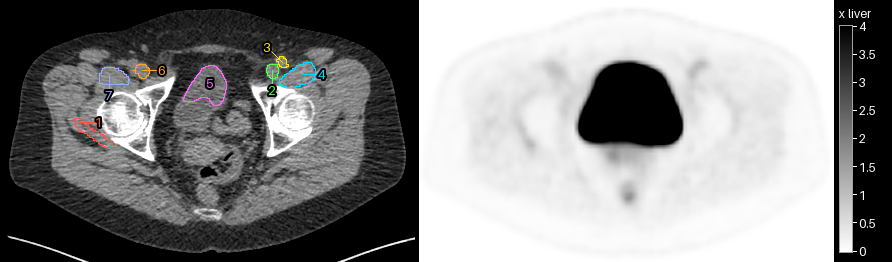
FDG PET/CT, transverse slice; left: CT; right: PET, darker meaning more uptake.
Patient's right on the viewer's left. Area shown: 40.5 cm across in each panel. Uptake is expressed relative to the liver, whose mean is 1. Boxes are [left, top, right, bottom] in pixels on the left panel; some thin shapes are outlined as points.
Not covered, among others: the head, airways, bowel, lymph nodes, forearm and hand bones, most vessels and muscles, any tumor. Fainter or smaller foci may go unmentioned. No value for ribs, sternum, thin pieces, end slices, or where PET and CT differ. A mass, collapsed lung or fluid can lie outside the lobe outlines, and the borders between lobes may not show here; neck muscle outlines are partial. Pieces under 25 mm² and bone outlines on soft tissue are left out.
Pelvis.
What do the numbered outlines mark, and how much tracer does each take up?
1: right gluteus minimus
2: left femoral vein
3: left femoral artery
4: left iliopsoas muscle, about 0.4 x liver
5: bladder, peak above the display maximum of 4 x liver
6: right femoral vein
7: right iliopsoas muscle, about 0.4 x liver
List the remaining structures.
Right femoral artery: [127, 59, 137, 69]
Left gluteus maximus: outline 356,134 362,142 362,155 351,177 258,220 248,223 230,220 233,208 253,190 281,176 326,167; about 0.3 x liver
Right gluteus maximus: outline 59,145 64,145 87,164 134,176 168,191 185,210 185,218 180,223 161,220 72,183 56,166; about 0.3 x liver
Left gluteus medius: outline 352,91 362,94 357,111 357,133 340,148 334,160 322,164 307,163 316,147 338,124 344,96; about 0.4 x liver
Right gluteus medius: [49, 99, 94, 158]; about 0.4 x liver
Left gluteus minimus: outline 330,87 337,88 334,121 322,137 304,149 307,138 323,117; about 0.4 x liver
Left pelvic bone around the acetabulum: [252, 87, 311, 155]; about 0.4 x liver
Right iliac bone, acetabulum and superior pubic ramus: outline 170,78 174,78 168,95 158,104 149,131 148,144 152,154 152,160 149,160 116,143 113,138 115,133 132,130 138,123 144,105 136,101 136,90; about 0.5 x liver
Coccyx or lowest sacrum: [195, 208, 220, 218]
Left femur: [278, 92, 315, 130]; about 0.2 x liver
Right femur: [96, 92, 143, 136]; about 0.2 x liver
On PET there is increased uptake at [158, 61, 263, 147], in or next to the bladder (peak above the display maximum of 4 x liver). The bladder's uptake reaches beyond its CT outline.